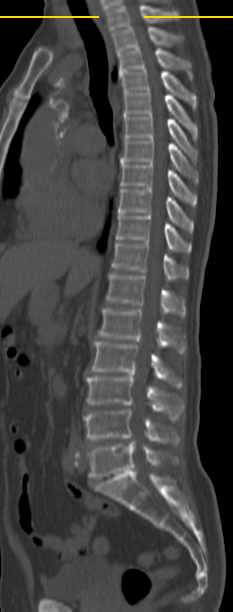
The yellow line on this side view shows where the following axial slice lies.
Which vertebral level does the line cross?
The line crosses the T1 vertebral body.
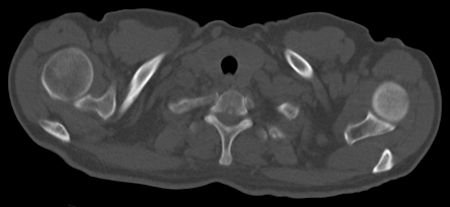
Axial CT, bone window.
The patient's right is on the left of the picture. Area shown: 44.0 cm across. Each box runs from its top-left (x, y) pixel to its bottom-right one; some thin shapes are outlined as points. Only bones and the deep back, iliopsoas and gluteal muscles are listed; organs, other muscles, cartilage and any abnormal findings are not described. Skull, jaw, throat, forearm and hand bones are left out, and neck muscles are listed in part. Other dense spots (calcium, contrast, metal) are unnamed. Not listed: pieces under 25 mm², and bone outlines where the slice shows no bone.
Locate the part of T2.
At (258, 129) to (267, 138) and (191, 123) to (197, 131).
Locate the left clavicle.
At (283, 47) to (312, 78).
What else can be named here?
Left humerus: (370, 82) to (408, 123)
Right humerus: (41, 48) to (93, 102)
Left scapula: (344, 107) to (396, 144) and (372, 148) to (393, 173)
Right scapula: (69, 87) to (115, 120) and (40, 120) to (69, 142)
Left rib 2: (267, 125) to (285, 137)
Left paraspinal muscles: (234, 133) to (264, 162)
Left rib 1: (277, 103) to (297, 118)
T1: (205, 90) to (251, 165)
Right rib 1: (169, 99) to (199, 112)
Right paraspinal muscles: (189, 127) to (219, 155)
Right clavicle: outline (164, 51) (167, 53) (161, 63) (121, 112) (138, 69)